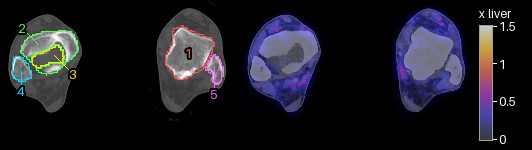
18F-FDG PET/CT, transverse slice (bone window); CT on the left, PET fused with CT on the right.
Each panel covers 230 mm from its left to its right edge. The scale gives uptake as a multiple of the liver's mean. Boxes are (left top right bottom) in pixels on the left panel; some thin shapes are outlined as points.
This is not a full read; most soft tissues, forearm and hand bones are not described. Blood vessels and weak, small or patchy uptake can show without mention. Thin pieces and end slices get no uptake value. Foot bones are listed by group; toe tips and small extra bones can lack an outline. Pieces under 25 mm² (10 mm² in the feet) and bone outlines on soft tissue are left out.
The slice passes through the ankles or feet.
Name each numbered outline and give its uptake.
1: left tarsal bones, mean uptake 0.1 times the liver's
2: right tibia, mean uptake 0.1 times the liver's
3: right tarsal bones
4: right fibula, mean uptake 0.1 times the liver's
5: left fibula, mean uptake 0.1 times the liver's